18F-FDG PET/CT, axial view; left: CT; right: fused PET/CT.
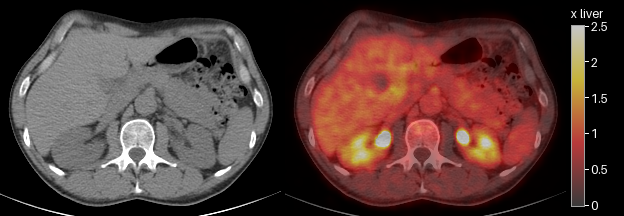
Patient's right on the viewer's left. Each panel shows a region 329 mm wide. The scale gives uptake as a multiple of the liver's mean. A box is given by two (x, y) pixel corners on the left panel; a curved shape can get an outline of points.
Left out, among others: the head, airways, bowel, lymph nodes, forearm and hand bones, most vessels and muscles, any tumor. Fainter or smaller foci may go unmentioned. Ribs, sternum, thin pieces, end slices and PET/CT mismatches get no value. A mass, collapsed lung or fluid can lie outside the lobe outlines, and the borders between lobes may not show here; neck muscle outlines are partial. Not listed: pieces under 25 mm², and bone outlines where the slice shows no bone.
Abdomen.
| Structure | Location | Uptake |
|---|---|---|
| gallbladder | (101, 80)-(106, 86) | - |
| left kidney | (173, 125)-(214, 166) | mean uptake 1.7 times the liver's |
| right kidney | (52, 127)-(103, 166) | mean uptake 1.7 times the liver's |
| liver | (25, 29)-(178, 154) | here 1.0 times the whole liver's mean |
| pancreas | (128, 67)-(169, 88) | mean uptake 0.8 times the liver's |
| spleen | (218, 107)-(252, 165) | mean uptake 0.8 times the liver's |
| stomach | (155, 38)-(200, 72) | mean uptake 0.3 times the liver's |
| aorta | (134, 93)-(156, 115) | mean uptake 0.9 times the liver's |
| inferior vena cava | (107, 91)-(131, 112) | mean uptake 0.8 times the liver's |
| left deep back muscles | (143, 166)-(200, 196) | mean uptake 0.4 times the liver's |
| right deep back muscles | (70, 168)-(132, 196) | mean uptake 0.5 times the liver's |
| left psoas | (156, 125)-(166, 153) | - |
| right psoas | (107, 127)-(118, 155) | - |
| vertebra | outline (133, 120) (144, 120) (151, 126) (154, 136) (152, 152) (174, 166) (157, 162) (152, 169) (145, 162) (139, 164) (146, 152) (135, 146) (127, 152) (133, 163) (129, 162) (122, 170) (113, 162) (102, 167) (122, 154) (121, 130) (126, 123) | mean uptake 0.8 times the liver's |
| right ribs | (20, 78)-(28, 95) and (23, 129)-(28, 145) and (49, 165)-(62, 174) | - |
| left ribs | (255, 94)-(262, 105) and (250, 132)-(255, 147) and (215, 167)-(230, 175) | - |
On PET there is increased uptake at (172, 130)-(183, 143) and (196, 137)-(206, 148), in or next to the left kidney (highest among them: peak above 2.5 times the liver's mean, the top of the scale). On PET there is increased uptake at (69, 138)-(82, 160) and (90, 131)-(105, 146), in or next to the right kidney (highest among them: peak above 2.5 times the liver's mean, the top of the scale).